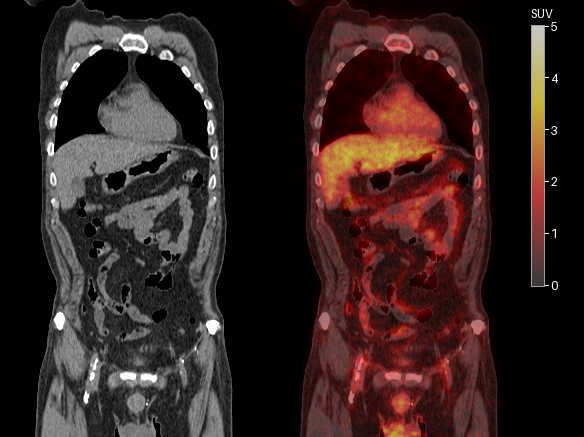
PET/CT with FDG, coronal reformat; left: CT; right: fused PET/CT.
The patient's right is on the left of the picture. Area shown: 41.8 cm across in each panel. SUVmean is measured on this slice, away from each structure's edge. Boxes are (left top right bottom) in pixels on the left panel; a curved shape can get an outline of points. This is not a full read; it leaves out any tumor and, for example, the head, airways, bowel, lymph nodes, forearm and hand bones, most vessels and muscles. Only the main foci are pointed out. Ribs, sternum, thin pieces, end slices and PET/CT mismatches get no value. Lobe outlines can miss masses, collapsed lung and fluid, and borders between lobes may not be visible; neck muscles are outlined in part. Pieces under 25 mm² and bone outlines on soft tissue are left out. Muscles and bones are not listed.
The plane lies in the front part of the trunk.
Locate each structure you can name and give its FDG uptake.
Outlined structures:
Gallbladder: (71 176 84 196); SUVmean about 1.7, below the liver
Liver: (54 135 165 209); SUVmean about 2.8
Left lower lobe: (199 144 207 153)
Right lower lobe: (54 143 61 147)
Right middle lobe: (56 92 107 142); SUVmean about 0.4, well below the liver
Left upper lobe: (136 54 206 145); SUVmean about 0.4, well below the liver
Right upper lobe: (64 51 126 93); SUVmean about 0.5, well below the liver
Stomach: outline 166,146 173,148 177,152 177,158 172,160 165,168 159,172 145,173 131,179 126,184 126,187 119,192 112,192 111,194 103,190 101,180 104,174 124,169 138,159 154,154; SUVmean about 0.8, well below the liver
Myocardium: outline 152,101 161,103 173,114 177,124 177,132 173,140 168,142 155,140 142,128 139,116 145,105; SUVmean about 1.8, below the liver
Right atrium: (97 92 113 125); SUVmean about 1.3, below the liver
Left ventricle: (148 109 173 138); SUVmean about 1.8, below the liver
Right ventricle: (111 84 153 140); SUVmean about 2.0, below the liver
Left external iliac or femoral artery: (179 358 187 383)
Right external iliac or femoral artery: (86 353 96 387)
Right external iliac or femoral vein: (93 362 101 383)